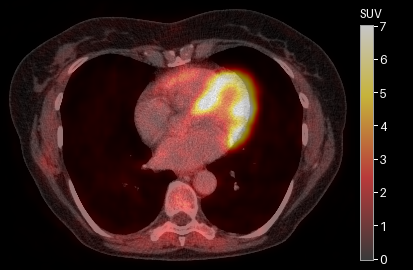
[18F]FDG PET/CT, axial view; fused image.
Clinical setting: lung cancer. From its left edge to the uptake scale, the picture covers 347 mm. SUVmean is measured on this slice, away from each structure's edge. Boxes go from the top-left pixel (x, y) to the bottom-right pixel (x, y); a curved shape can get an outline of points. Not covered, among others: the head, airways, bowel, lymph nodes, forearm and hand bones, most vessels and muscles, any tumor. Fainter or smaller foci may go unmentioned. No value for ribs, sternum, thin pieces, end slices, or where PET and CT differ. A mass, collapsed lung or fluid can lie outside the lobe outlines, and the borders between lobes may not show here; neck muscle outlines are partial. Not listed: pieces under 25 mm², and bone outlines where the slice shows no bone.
Chest.
[{"structure": "lower lobe of the left lung", "location": "(202, 106) to (301, 232)", "uptake": "mean SUV 0.5"}, {"structure": "lower lobe of the right lung", "location": "(63, 109) to (175, 233)", "uptake": "mean SUV 0.5"}, {"structure": "middle lobe of the right lung", "location": "(60, 55) to (152, 136)", "uptake": "mean SUV 0.4"}, {"structure": "upper lobe of the left lung", "location": "outline (236, 48) (253, 49) (273, 60) (289, 77) (301, 105) (285, 105) (281, 110) (270, 114) (238, 147) (234, 148) (242, 141) (248, 127) (251, 113) (249, 88) (241, 74) (214, 61) (213, 55)", "uptake": "mean SUV 0.6"}, {"structure": "heart muscle", "location": "(194, 71) to (251, 142)", "uptake": "above the display maximum of SUV 7"}, {"structure": "left atrium", "location": "(159, 123) to (223, 166)", "uptake": "mean SUV 1.6"}, {"structure": "right atrium", "location": "(134, 85) to (171, 141)", "uptake": "mean SUV 1.2"}, {"structure": "left ventricle", "location": "(190, 88) to (236, 136)", "uptake": "mean SUV 2.9"}, {"structure": "right ventricle", "location": "(162, 65) to (221, 104)", "uptake": "mean SUV 2.3"}, {"structure": "aorta", "location": "(194, 171) to (216, 194)", "uptake": "mean SUV 1.6"}, {"structure": "left paraspinal muscles", "location": "(188, 234) to (224, 250)", "uptake": "mean SUV 1.7"}, {"structure": "right paraspinal muscles", "location": "(139, 234) to (176, 248)", "uptake": "mean SUV 1.7"}, {"structure": "sternum", "location": "(169, 56) to (188, 65)"}, {"structure": "vertebrae (parts of two levels)", "location": "outline (176, 182) (190, 186) (195, 192) (195, 219) (212, 229) (212, 238) (195, 230) (187, 233) (168, 230) (155, 241) (151, 239) (149, 231) (163, 223) (185, 226) (193, 221) (182, 210) (172, 216) (166, 213) (169, 189) and (179, 237) to (184, 245)", "uptake": "mean SUV 2.2"}, {"structure": "right ribs", "location": "(68, 58) to (85, 73) and (56, 94) to (62, 110) and (59, 128) to (62, 148) and (69, 182) to (110, 236)"}, {"structure": "left ribs", "location": "(276, 60) to (293, 76) and (299, 94) to (307, 107) and (302, 125) to (307, 145) and outline (291, 182) (292, 188) (289, 198) (267, 230) (256, 236) (237, 238) (255, 232) (270, 221) (285, 198)"}]